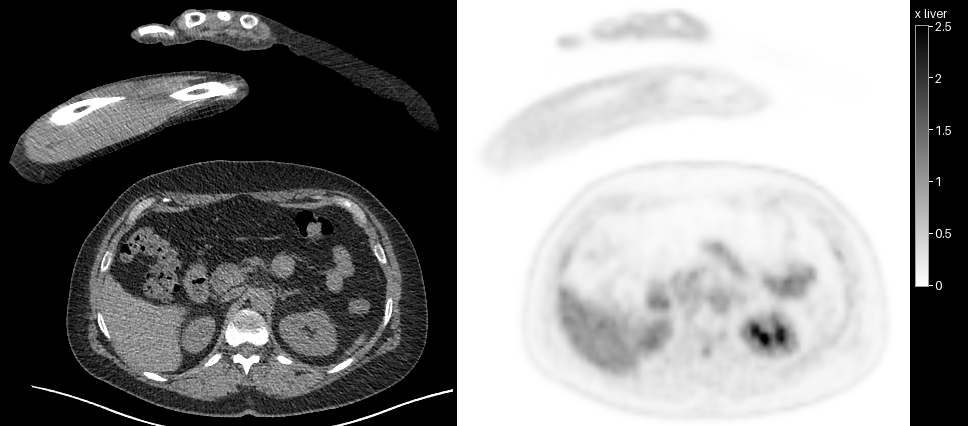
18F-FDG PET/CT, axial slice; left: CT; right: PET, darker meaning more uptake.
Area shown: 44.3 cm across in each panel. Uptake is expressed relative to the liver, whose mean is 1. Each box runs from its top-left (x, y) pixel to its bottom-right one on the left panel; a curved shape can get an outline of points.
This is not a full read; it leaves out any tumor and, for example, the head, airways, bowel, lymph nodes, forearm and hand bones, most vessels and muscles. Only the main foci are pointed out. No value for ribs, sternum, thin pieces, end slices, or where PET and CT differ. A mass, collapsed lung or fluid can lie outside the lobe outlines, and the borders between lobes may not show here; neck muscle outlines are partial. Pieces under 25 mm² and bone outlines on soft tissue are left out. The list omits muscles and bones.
Abdominal level.
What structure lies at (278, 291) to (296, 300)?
Left adrenal.
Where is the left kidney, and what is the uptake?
At (280, 311) to (336, 356); about 1.5 x liver.
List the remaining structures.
Portal or splenic vein: (243, 266) to (256, 271)
Right kidney: (183, 318) to (214, 351); about 1.1 x liver
Spleen: outline (364, 329) (368, 329) (368, 336) (365, 342) (350, 356) (341, 359) (343, 352)
Liver: (100, 272) to (191, 371); here 0.9 times the whole liver's mean
Aorta: (249, 289) to (271, 311); about 0.8 x liver
IVC: (222, 289) to (239, 300)
Pancreas: (211, 263) to (242, 291) and (246, 257) to (271, 271); about 0.6 x liver
On PET there is increased uptake at (295, 327) to (311, 344) and (319, 329) to (326, 341), in or next to the left kidney (brightest of these: peak above the display maximum of 2.5 x liver).